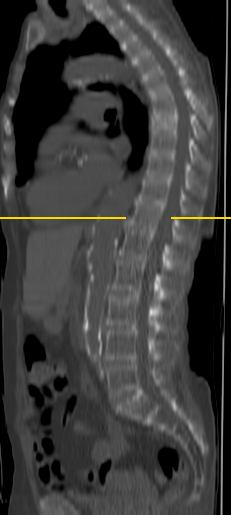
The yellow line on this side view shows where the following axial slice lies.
The line crosses the T12 vertebral body.
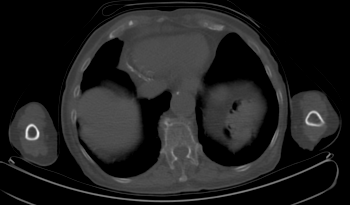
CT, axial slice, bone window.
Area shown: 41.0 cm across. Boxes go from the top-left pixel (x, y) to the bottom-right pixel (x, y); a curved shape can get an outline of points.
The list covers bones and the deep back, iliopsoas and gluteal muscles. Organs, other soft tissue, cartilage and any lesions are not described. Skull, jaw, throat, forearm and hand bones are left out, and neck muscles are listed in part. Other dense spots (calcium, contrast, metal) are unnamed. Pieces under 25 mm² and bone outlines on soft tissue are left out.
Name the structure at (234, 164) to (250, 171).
Left 11th rib.
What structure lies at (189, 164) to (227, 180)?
Left deep back muscles.
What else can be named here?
Part of T11: (180, 171) to (186, 181)
Right humerus: (25, 123) to (39, 140)
Right 8th rib: (74, 86) to (79, 96)
Right 11th rib: (113, 178) to (130, 182)
Right deep back muscles: (143, 167) to (178, 184)
T12 vertebra: (164, 122) to (197, 168)
Right 7th rib: (81, 59) to (89, 71)
Left 8th rib: (265, 66) to (271, 76)
Left 12th rib: (196, 147) to (204, 156)
Left 9th rib: (277, 91) to (282, 103)
Right 9th rib: (71, 110) to (75, 123)
Left 7th rib: (249, 42) to (259, 53)
Left humerus: (305, 110) to (323, 126)
Right 10th rib: (81, 147) to (92, 162)
Left 10th rib: (270, 130) to (278, 146)